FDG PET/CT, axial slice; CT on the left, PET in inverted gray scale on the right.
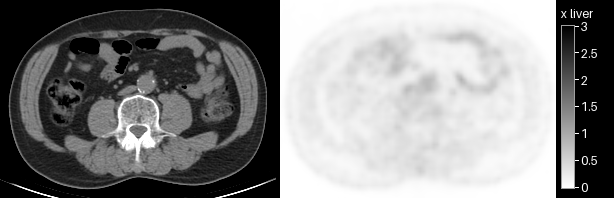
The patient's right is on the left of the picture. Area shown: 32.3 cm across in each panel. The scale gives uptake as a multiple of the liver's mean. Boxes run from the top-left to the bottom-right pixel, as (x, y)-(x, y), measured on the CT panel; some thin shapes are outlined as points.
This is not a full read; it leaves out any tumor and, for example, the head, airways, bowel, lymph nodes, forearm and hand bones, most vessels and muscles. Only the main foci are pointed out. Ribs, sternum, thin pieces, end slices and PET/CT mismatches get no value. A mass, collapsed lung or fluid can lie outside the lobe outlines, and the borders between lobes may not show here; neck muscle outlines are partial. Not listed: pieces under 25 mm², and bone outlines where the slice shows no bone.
Abdomen.
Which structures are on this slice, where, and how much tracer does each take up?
[{"structure": "aorta", "location": "(137, 74)-(155, 91)", "uptake": "mean uptake 0.8 times the liver's"}, {"structure": "inferior vena cava", "location": "(120, 86)-(135, 94)"}, {"structure": "left deep back muscles", "location": "(144, 140)-(195, 172)", "uptake": "mean uptake 0.3 times the liver's"}, {"structure": "right deep back muscles", "location": "(82, 143)-(134, 175)", "uptake": "mean uptake 0.3 times the liver's"}, {"structure": "left psoas", "location": "(161, 94)-(189, 132)", "uptake": "mean uptake 0.3 times the liver's"}, {"structure": "right psoas", "location": "(90, 100)-(114, 135)", "uptake": "mean uptake 0.3 times the liver's"}, {"structure": "vertebrae (parts of two levels)", "location": "outline (137, 95) (155, 103) (158, 126) (174, 135) (164, 136) (155, 146) (146, 138) (142, 139) (137, 159) (132, 139) (128, 138) (122, 147) (114, 135) (102, 136) (117, 128) (118, 109) (122, 101) and (126, 140)-(133, 149) and (142, 140)-(149, 147)", "uptake": "mean uptake 0.4 times the liver's"}]